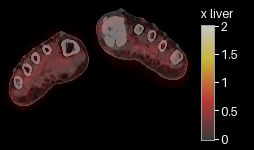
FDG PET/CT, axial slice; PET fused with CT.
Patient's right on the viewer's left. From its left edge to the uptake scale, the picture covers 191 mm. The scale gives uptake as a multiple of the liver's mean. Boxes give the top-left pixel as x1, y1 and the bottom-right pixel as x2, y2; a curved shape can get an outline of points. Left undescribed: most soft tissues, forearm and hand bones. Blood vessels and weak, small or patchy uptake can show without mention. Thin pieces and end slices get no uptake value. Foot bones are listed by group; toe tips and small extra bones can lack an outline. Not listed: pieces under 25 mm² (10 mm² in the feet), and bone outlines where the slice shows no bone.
The slice passes through the ankles or feet.
| Structure | Location | Uptake |
|---|---|---|
| left metatarsal bones | x1=103 y1=15 x2=126 y2=45 and x1=170 y1=49 x2=181 y2=64 and x1=147 y1=29 x2=155 y2=41 and x1=158 y1=40 x2=166 y2=51 and x1=133 y1=23 x2=143 y2=33 | mean uptake 0.1 times the liver's |
| right metatarsal bones | x1=61 y1=38 x2=78 y2=54 and x1=23 y1=51 x2=40 y2=76 and x1=13 y1=75 x2=22 y2=88 and x1=43 y1=45 x2=51 y2=54 | mean uptake 0.1 times the liver's |